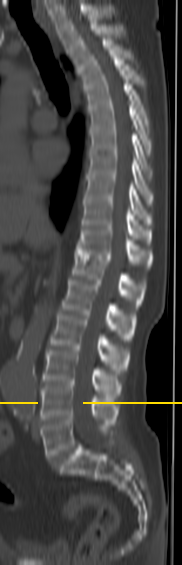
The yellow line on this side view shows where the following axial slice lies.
The line runs through the body of L4.
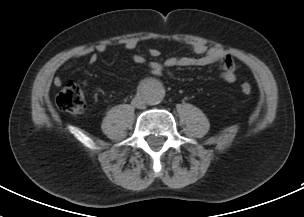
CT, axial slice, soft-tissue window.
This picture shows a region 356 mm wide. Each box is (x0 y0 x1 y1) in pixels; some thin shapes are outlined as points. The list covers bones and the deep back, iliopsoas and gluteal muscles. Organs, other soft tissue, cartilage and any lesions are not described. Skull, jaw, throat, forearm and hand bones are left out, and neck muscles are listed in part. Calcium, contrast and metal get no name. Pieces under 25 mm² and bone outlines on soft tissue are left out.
[{"structure": "L4 vertebra", "location": "outline 149,110 167,111 174,120 177,133 194,141 182,143 178,148 169,146 159,156 157,171 153,168 153,158 140,146 117,145 132,136 139,116"}, {"structure": "right ilium", "location": "(71 128 94 148)"}, {"structure": "left deep back muscles", "location": "(164 148 210 186)"}, {"structure": "right deep back muscles", "location": "(100 150 151 188)"}, {"structure": "left psoas", "location": "(177 104 207 137)"}, {"structure": "right psoas", "location": "(103 105 134 138)"}]